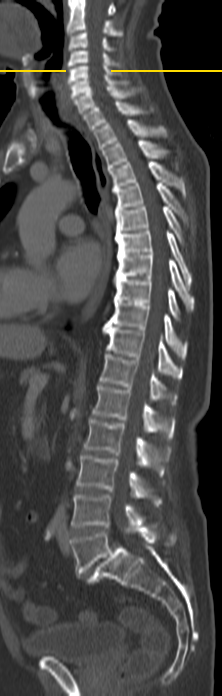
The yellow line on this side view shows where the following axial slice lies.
The line crosses the C5 vertebral body.
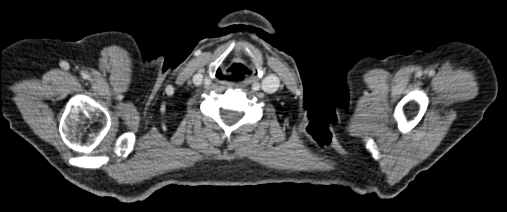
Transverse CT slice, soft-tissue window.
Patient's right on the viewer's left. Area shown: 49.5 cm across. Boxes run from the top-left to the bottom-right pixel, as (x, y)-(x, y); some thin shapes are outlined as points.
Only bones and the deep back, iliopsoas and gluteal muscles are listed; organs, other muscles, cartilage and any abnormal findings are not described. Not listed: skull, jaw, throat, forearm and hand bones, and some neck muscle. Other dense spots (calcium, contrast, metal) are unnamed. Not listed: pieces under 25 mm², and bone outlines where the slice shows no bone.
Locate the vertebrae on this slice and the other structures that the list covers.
C5 vertebra at (201, 90)-(262, 134). Right clavicle at (115, 133)-(135, 156). The left humerus is at (394, 90)-(427, 133). The right humerus is at (59, 95)-(110, 153). The left scapula is at (367, 140)-(378, 158). Right scapula at (70, 154)-(106, 168).